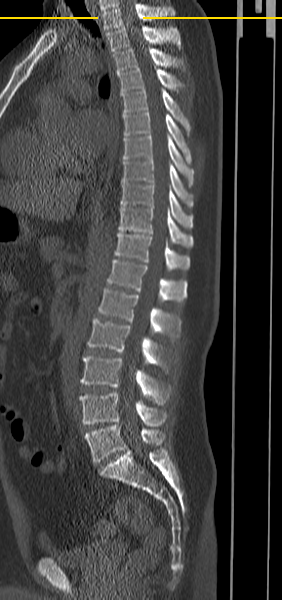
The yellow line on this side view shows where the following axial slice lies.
The line runs through the body of T1.
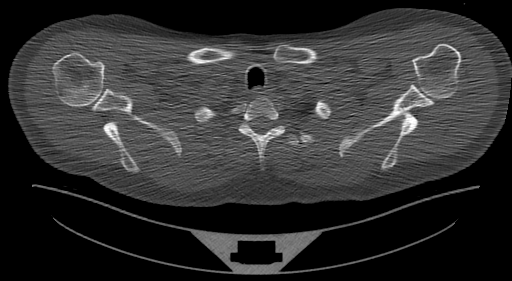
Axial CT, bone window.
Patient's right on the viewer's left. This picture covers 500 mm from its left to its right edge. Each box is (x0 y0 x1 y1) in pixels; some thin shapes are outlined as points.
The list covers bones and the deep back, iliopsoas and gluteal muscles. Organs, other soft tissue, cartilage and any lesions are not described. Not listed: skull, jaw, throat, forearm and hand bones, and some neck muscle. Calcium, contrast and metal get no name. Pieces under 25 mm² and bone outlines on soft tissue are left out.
On this slice:
- T1 vertebra: (244 97 277 120) and outline 240,126 248,127 258,135 265,135 275,127 283,129 283,133 267,141 263,147 263,157 260,157 257,144 250,136 241,133 238,129
- Part of T2: (286 134 297 143)
- Left 1st rib: (314 100 331 118)
- Left 2nd rib: (299 132 318 142)
- Right 1st rib: (194 107 214 120) and (232 105 242 112)
- Left clavicle: (274 45 319 63)
- Right clavicle: (186 47 237 63)
- Left humerus: (412 44 461 99)
- Right humerus: (52 52 104 107)
- Left scapula: outline 413,82 434,102 413,111 418,125 399,143 396,161 391,166 381,166 397,137 398,132 391,123 364,132 342,155 342,137 356,136 355,133 370,127 366,125 381,121 375,120 384,118 392,101
- Right scapula: outline 105,88 131,92 134,96 131,114 148,125 163,129 161,132 176,133 179,151 175,151 160,131 154,131 156,128 147,127 140,121 122,119 119,123 121,139 138,167 137,171 127,169 120,160 116,145 102,130 114,115 109,111 91,109
- Left deep back muscles: (268 140 297 168)
- Right deep back muscles: (224 138 256 166)